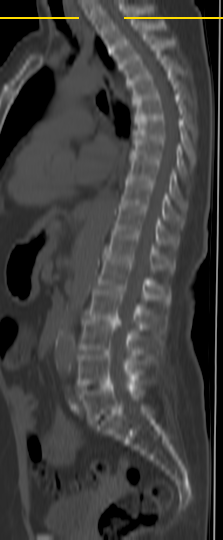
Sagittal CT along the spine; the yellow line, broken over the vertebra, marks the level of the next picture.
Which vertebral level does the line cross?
The line crosses the T1 vertebral body.
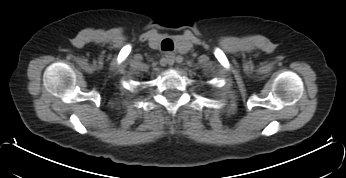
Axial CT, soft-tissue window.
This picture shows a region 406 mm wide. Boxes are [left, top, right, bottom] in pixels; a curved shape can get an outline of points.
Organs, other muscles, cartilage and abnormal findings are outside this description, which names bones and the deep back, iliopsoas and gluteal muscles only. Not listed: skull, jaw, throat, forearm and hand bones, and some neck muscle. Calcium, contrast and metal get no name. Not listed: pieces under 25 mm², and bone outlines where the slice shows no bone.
| Structure | Location |
|---|---|
| part of C7 | [165, 69, 175, 73] |
| T1 | [158, 75, 184, 91] and [156, 99, 186, 113] |
| part of T2 | [143, 102, 154, 110] and [190, 101, 201, 109] and [180, 94, 188, 101] and [155, 96, 164, 99] |
| left rib 1 | [208, 79, 224, 86] |
| left rib 2 | [196, 96, 221, 107] |
| right rib 1 | [123, 79, 157, 90] |
| right rib 2 | [137, 103, 143, 107] |
| left clavicle | [216, 50, 228, 68] |
| right clavicle | [118, 46, 129, 63] |
| left humerus | [271, 71, 303, 107] |
| right humerus | [44, 62, 75, 98] |
| left scapula | [248, 92, 280, 109] and [263, 121, 279, 134] |
| right scapula | [61, 86, 99, 104] and [70, 115, 85, 132] |
| left paraspinal muscles | [178, 106, 200, 129] |
| right paraspinal muscles | [144, 106, 167, 128] |